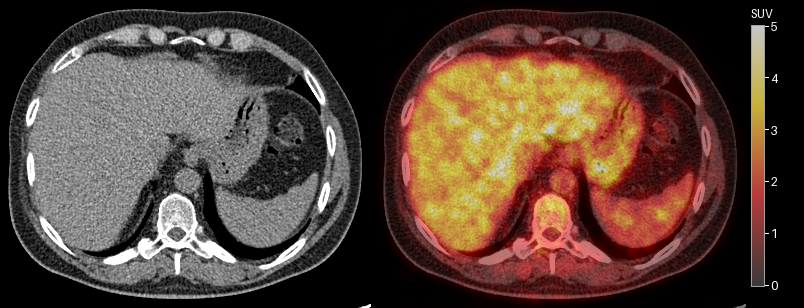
[18F]FDG PET/CT, axial slice; CT on the left, PET fused with CT on the right.
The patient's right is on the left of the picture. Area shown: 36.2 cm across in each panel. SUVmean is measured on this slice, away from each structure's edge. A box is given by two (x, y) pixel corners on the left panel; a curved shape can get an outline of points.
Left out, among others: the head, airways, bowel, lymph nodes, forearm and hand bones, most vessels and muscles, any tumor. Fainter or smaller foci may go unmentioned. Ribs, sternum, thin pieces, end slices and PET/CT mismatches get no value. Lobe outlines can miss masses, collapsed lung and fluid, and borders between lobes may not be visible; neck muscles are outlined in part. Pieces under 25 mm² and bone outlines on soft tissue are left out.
Level of the lung bases and upper abdomen.
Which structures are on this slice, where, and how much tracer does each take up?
Liver (33, 53)-(238, 249): SUVmean about 3.2. Left lower lobe at outline (207, 174) (211, 180) (217, 218) (238, 242) (252, 248) (271, 248) (288, 242) (296, 234) (297, 238) (263, 258) (247, 258) (225, 249) (205, 218) (204, 179). Right lower lobe: (91, 205)-(151, 255). Left upper lobe at (290, 77)-(317, 107). Spleen (218, 173)-(317, 246): SUVmean about 2.1, below the liver. The stomach is at (204, 93)-(268, 182), SUVmean about 2.7; within 1 cm of its outline or inside it: peak SUV 4.8 in this picture. The aorta is at (175, 168)-(201, 193), SUVmean about 2.0, below the liver. Inferior vena cava: (153, 145)-(163, 158). Left deep back muscles, (181, 253)-(238, 281), SUVmean about 1.2. Right deep back muscles (112, 251)-(172, 278): SUVmean about 1.3. The vertebrae (parts of two levels) are at (142, 194)-(211, 258) and (175, 253)-(180, 270), SUVmean about 2.5. Right ribs at (53, 48)-(78, 72) and (27, 99)-(38, 125) and (27, 154)-(34, 185) and (41, 219)-(74, 255) and outline (143, 239) (149, 239) (149, 241) (140, 253) (121, 262) (105, 261) (110, 257) (118, 256) (125, 251) (136, 248). The left ribs are at (304, 71)-(324, 104) and (327, 128)-(334, 156) and (318, 183)-(328, 212) and (259, 239)-(303, 269) and (203, 240)-(234, 261).